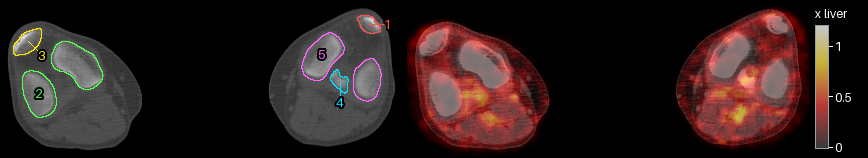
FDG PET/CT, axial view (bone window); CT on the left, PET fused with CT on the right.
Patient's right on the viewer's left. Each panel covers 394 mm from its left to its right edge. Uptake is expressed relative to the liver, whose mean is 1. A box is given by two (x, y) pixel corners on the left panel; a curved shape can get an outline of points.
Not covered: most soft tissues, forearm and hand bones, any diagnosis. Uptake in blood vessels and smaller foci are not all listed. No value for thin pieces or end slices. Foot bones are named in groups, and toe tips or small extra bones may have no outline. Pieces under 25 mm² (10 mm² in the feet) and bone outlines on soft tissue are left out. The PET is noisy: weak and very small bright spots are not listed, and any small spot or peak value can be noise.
Knee region.
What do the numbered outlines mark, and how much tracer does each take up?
1: left patella, mean uptake 0.2 times the liver's
2: right femur, mean uptake 0.1 times the liver's
3: right patella, mean uptake 0.1 times the liver's
4: left tibia
5: left femur, mean uptake 0.1 times the liver's